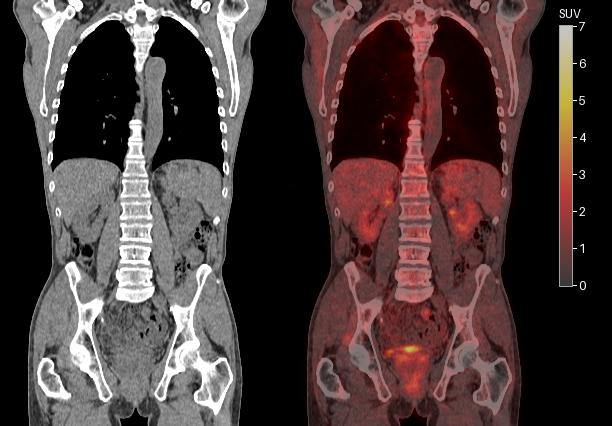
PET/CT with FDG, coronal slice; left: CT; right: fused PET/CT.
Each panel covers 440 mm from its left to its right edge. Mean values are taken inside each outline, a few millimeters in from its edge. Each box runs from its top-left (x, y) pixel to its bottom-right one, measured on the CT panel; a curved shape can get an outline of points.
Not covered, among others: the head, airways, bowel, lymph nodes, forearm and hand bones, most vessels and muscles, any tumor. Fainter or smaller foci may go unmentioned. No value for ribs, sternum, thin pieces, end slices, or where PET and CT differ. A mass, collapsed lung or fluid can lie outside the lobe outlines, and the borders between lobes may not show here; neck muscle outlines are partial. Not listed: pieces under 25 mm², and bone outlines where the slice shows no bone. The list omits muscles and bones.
The plane lies in the back part of the trunk.
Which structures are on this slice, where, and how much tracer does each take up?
[{"structure": "right adrenal gland", "location": "(116, 180) to (117, 185)"}, {"structure": "left kidney", "location": "(171, 199) to (201, 232) and (163, 195) to (174, 204)", "uptake": "SUVmean 2.1, above the liver"}, {"structure": "right kidney", "location": "(73, 190) to (114, 243)", "uptake": "SUVmean 1.9, above the liver"}, {"structure": "liver", "location": "(54, 158) to (117, 226)", "uptake": "SUVmean 1.5"}, {"structure": "left lower lobe", "location": "(152, 77) to (223, 172)", "uptake": "SUVmean 0.4, well below the liver"}, {"structure": "right lower lobe", "location": "(52, 79) to (136, 168)", "uptake": "SUVmean 0.4, well below the liver"}, {"structure": "left upper lobe", "location": "(151, 17) to (213, 82)", "uptake": "SUVmean 0.4, well below the liver"}, {"structure": "right upper lobe", "location": "(61, 21) to (133, 93)", "uptake": "SUVmean 0.5, well below the liver"}, {"structure": "spleen", "location": "(167, 160) to (221, 215) and (170, 161) to (175, 164)", "uptake": "SUVmean 1.4, similar to the liver"}, {"structure": "stomach", "location": "(165, 165) to (182, 172)"}, {"structure": "aorta", "location": "(144, 58) to (165, 157)", "uptake": "SUVmean 1.1, below the liver"}, {"structure": "left iliac vein", "location": "(153, 295) to (164, 305)"}]
There is increased uptake at (126, 347) to (137, 352) (peak SUV 6.0 in this picture).